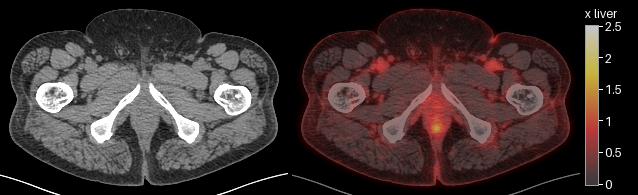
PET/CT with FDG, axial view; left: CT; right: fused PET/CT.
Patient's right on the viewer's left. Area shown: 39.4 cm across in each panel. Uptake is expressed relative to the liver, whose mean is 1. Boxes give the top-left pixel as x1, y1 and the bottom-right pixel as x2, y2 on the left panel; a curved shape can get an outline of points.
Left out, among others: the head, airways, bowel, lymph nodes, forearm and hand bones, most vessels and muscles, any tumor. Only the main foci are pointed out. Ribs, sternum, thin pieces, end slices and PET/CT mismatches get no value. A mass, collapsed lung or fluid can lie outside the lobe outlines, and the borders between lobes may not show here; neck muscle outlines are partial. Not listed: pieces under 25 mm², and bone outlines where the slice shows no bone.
The slice passes through the pelvis.
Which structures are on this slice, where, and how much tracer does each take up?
On this slice:
- Left gluteus maximus: x1=159 y1=113 x2=260 y2=169; mean uptake 0.2 times the liver's
- Right gluteus maximus: x1=29 y1=113 x2=129 y2=171; mean uptake 0.2 times the liver's
- Left iliopsoas: x1=212 y1=71 x2=223 y2=84; mean uptake 0.2 times the liver's
- Right iliopsoas: x1=64 y1=73 x2=76 y2=84; mean uptake 0.2 times the liver's
- Left ischium and pubic bone: outline 149,82 179,115 198,124 198,133 191,143 180,137 174,120 149,91; mean uptake 0.2 times the liver's
- Right ischium and pubic bone: outline 137,84 139,84 139,91 114,117 110,128 111,135 100,143 91,134 91,124 108,116; mean uptake 0.2 times the liver's
- Left femur: x1=214 y1=84 x2=250 y2=114; mean uptake 0.1 times the liver's
- Right femur: x1=36 y1=82 x2=73 y2=112; mean uptake 0.2 times the liver's